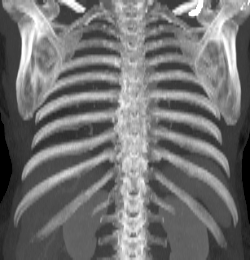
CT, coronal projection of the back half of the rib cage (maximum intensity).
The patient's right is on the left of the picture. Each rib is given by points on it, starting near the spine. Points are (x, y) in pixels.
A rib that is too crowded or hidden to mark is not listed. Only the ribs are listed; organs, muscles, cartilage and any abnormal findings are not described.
Right 1st rib: (100, 8) (81, 25)
Right 2nd rib: (101, 17)
Right 3rd rib: (101, 27)
Right 4th rib: (102, 41) (82, 44)
Right 5th rib: (102, 59) (82, 61) (61, 72)
Right 6th rib: (102, 75) (82, 78) (61, 83)
Right 7th rib: (103, 95) (82, 98) (61, 101)
Right 8th rib: (103, 115) (82, 119) (61, 124)
Right 9th rib: (103, 137) (82, 146) (62, 149)
Right 10th rib: (103, 156) (82, 168) (61, 176)
Right 11th rib: (103, 180) (82, 197) (61, 217)
Right 12th rib: (103, 205) (82, 217)
Left 3rd rib: (160, 29)
Left 4th rib: (161, 42)
Left 5th rib: (161, 59) (182, 59)
Left 6th rib: (161, 75) (182, 75)
Left 7th rib: (161, 93) (182, 95) (203, 101)
Left 8th rib: (161, 113) (182, 117) (203, 124)
Left 9th rib: (161, 133) (182, 140) (203, 147)
Left 10th rib: (162, 153) (182, 164) (203, 175)
Left 11th rib: (161, 177) (182, 195) (202, 215)
Left 12th rib: (161, 203)